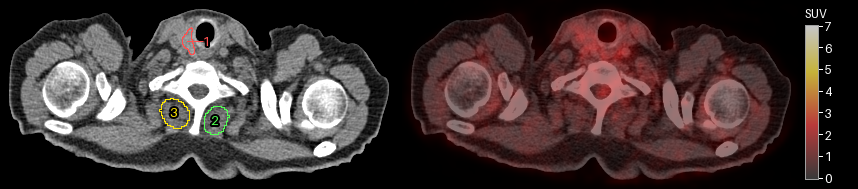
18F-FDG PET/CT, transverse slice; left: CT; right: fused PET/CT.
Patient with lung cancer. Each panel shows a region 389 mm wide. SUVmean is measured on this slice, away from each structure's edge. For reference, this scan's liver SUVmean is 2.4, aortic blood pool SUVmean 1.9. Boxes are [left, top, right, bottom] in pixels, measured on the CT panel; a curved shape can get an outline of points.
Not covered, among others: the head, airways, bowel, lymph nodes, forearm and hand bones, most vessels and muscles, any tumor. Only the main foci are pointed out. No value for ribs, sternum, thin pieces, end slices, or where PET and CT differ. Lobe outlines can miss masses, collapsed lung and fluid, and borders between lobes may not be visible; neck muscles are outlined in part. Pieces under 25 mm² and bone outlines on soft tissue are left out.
Level of the thoracic inlet.
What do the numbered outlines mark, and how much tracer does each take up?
1: right thyroid lobe
2: left deep back muscles, SUVmean about 1.0
3: right deep back muscles, SUVmean about 0.9
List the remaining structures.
Left thyroid lobe: [219, 31, 226, 42]
Left clavicle: [262, 80, 284, 129]; SUVmean about 0.7
Right clavicle: [97, 89, 125, 120]; SUVmean about 0.8
Left humerus: [302, 79, 346, 129]; SUVmean about 0.6
Right humerus: [42, 62, 89, 117]; SUVmean about 0.6
Left scapula: [279, 93, 315, 130] and [314, 141, 334, 156]; SUVmean about 0.8
Right scapula: [96, 75, 110, 106] and [45, 120, 71, 133]; SUVmean about 0.7
Vertebrae (parts of two levels): [187, 61, 212, 69] and outline 184,72 201,76 215,72 221,85 235,92 227,97 214,98 204,107 197,132 190,131 196,109 177,92 161,89 167,82 177,81; SUVmean about 1.4
Right rib: [149, 69, 181, 89]
Left rib: [220, 74, 247, 94]